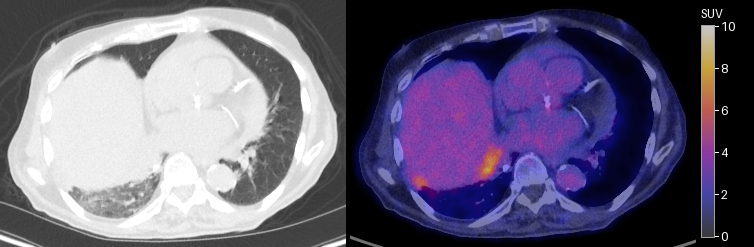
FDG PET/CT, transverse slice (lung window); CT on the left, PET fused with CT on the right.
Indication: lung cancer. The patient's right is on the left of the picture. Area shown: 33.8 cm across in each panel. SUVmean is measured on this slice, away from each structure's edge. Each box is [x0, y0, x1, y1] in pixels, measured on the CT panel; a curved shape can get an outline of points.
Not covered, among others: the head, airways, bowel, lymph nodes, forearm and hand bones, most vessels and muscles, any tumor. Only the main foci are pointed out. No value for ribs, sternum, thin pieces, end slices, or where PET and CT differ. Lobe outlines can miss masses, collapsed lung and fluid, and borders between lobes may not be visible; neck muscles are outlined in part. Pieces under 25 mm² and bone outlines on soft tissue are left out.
Lower chest and upper abdomen.
| Structure | Location | Uptake |
|---|---|---|
| liver | [51, 62, 142, 188] | SUVmean 3.6 |
| left lower lobe | [219, 145, 293, 205] | SUVmean 0.9, well below the liver |
| right lower lobe | [69, 165, 159, 218] | SUVmean 1.9, below the liver |
| right middle lobe | outline 102,50 122,53 150,64 150,68 144,77 137,78 124,60 94,58 93,55 88,58 92,60 68,74 77,62 | - |
| left upper lobe | [210, 28, 302, 154] | SUVmean 0.7, well below the liver |
| right upper lobe | [106, 35, 176, 64] | - |
| myocardium | [240, 101, 256, 118] | - |
| left atrium | [163, 112, 230, 153] | SUVmean 3.1, similar to the liver |
| right atrium | [147, 67, 160, 100] | - |
| aorta | [160, 59, 195, 106] and [206, 165, 235, 189] | SUVmean 3.1, similar to the liver |
| junction of the right ventricular outflow tract and the main pulmonary artery | [198, 59, 230, 89] | - |
| left deep back muscles | [190, 206, 233, 224] | SUVmean 1.4 |
| right deep back muscles | [150, 207, 180, 226] | SUVmean 1.3 |
| left scapula | [303, 142, 322, 163] | - |
| right scapula | [29, 169, 43, 183] | - |
| sternum | [151, 20, 186, 36] | - |
| vertebrae (parts of two levels) | [164, 155, 198, 187] and [190, 193, 202, 200] and [168, 195, 178, 201] and [168, 198, 204, 212] | SUVmean 2.2 |
| right ribs | [73, 47, 96, 60] and [48, 75, 59, 91] and [41, 103, 50, 123] and [44, 140, 52, 166] and outline 163,184 168,192 158,210 142,221 121,226 147,208 161,194 and [62, 193, 87, 220] | - |
| left ribs | [248, 32, 271, 44] and [293, 63, 305, 79] and [301, 91, 309, 112] and [294, 136, 304, 163] and outline 200,182 203,183 210,194 227,204 232,211 224,211 214,207 199,190 and [259, 187, 281, 210] | - |
There is also increased uptake at [130, 150, 151, 176] and [65, 177, 75, 186] (highest among them: peak SUV 7.8 in this picture).